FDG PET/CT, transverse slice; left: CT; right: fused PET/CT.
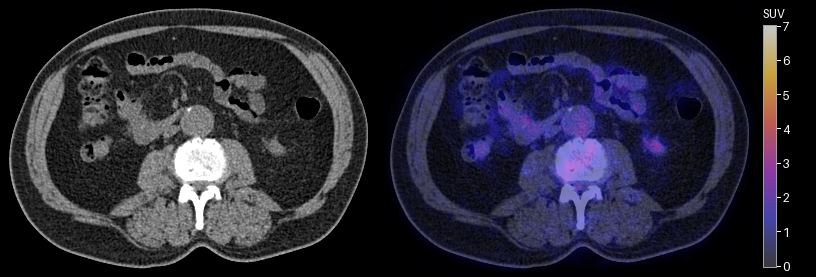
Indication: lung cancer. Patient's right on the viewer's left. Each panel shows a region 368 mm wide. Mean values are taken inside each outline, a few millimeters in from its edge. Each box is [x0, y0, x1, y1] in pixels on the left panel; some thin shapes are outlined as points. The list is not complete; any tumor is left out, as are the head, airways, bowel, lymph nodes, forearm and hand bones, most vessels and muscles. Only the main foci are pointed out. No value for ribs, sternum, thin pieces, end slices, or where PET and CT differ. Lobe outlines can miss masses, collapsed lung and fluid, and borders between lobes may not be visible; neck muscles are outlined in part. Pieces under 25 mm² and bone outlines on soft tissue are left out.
The slice passes through the abdomen.
Left kidney: [268, 139, 284, 154]. Aorta [180, 105, 213, 135]: SUVmean about 1.7. The inferior vena cava is at [163, 125, 178, 137]. Left deep back muscles [206, 196, 265, 241]: SUVmean about 0.6. Right deep back muscles, [131, 199, 192, 244], SUVmean about 0.6. Left psoas, [225, 141, 253, 186], SUVmean about 0.8. The right psoas is at [140, 147, 170, 189], SUVmean about 0.8. The vertebrae (parts of two levels) are at [176, 138, 224, 180] and [179, 184, 190, 201] and [209, 185, 221, 200] and outline 188,190 195,193 199,201 203,193 208,190 213,193 202,207 202,228 196,226 197,215 194,202 190,198 185,200 185,193.